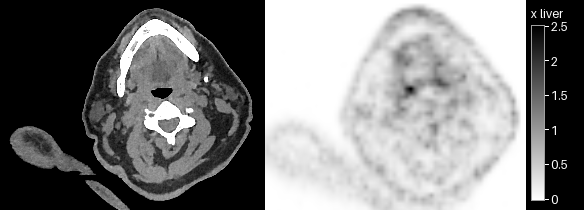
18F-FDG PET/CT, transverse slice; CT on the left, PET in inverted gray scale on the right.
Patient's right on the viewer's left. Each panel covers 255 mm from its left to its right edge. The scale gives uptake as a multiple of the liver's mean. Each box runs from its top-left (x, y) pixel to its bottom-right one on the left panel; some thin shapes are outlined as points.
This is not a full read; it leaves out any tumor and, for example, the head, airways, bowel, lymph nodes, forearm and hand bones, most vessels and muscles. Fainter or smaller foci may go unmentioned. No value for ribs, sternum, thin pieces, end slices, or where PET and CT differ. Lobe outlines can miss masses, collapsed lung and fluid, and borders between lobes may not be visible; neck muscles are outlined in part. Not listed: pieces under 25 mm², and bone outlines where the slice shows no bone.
Level of the middle cervical spine.
[{"structure": "cervical vertebra", "location": "outline (164, 102) (172, 103) (179, 111) (175, 118) (156, 120) (164, 133) (172, 134) (184, 119) (195, 120) (192, 127) (182, 128) (175, 134) (172, 145) (168, 145) (168, 140) (160, 133) (144, 127) (145, 110) (152, 119)", "uptake": "mean uptake 0.7 times the liver's"}]
A focus of increased uptake lies at the level of the middle of the neck, right of the midline, in front of the spine, at (139, 85) to (150, 96); peak above 2.5 times the liver's mean, the top of the scale. There is a focus of increased uptake at the level of the middle of the neck, near the midline, in front of the spine (peak uptake 1.7 times the liver's mean), at (168, 78) to (182, 86).